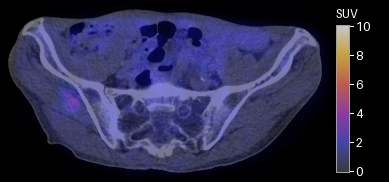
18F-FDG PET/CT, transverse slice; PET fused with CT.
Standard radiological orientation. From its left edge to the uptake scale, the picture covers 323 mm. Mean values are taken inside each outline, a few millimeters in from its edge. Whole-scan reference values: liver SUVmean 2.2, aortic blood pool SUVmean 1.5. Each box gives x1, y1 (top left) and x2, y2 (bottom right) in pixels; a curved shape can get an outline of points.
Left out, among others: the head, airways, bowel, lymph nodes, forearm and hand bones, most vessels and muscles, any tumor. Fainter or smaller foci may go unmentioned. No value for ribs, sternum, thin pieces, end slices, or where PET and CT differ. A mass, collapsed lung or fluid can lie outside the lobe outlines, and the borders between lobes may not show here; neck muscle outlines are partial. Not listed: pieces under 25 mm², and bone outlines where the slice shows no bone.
Pelvic level.
| Structure | Location | Uptake |
|---|---|---|
| left iliac artery | x1=208 y1=64 x2=213 y2=71 | - |
| right iliac artery | x1=122 y1=59 x2=132 y2=66 | - |
| left iliac vein | x1=190 y1=76 x2=213 y2=88 | - |
| right iliac vein | x1=117 y1=67 x2=127 y2=77 | - |
| left deep back muscles | x1=173 y1=152 x2=189 y2=165 | - |
| right deep back muscles | x1=128 y1=149 x2=152 y2=163 | SUVmean about 0.9 |
| left gluteus maximus | x1=205 y1=123 x2=270 y2=160 | SUVmean about 0.7 |
| right gluteus maximus | outline 47,109 100,136 116,157 93,154 65,139 51,125 45,114 | SUVmean about 0.8 |
| left gluteus medius | outline 307,64 312,64 315,69 315,80 309,91 280,111 231,128 230,124 244,107 254,99 278,92 295,81 | SUVmean about 0.7 |
| right gluteus medius | outline 17,59 23,59 48,83 66,90 62,96 68,109 76,109 79,101 83,104 89,119 76,119 48,105 20,82 14,71 | SUVmean about 0.9 |
| left gluteus minimus | outline 299,55 303,58 303,63 292,80 275,91 256,95 259,89 283,76 | - |
| right gluteus minimus | outline 28,39 32,39 35,44 39,60 66,85 53,82 34,69 28,57 | - |
| left iliopsoas | x1=213 y1=43 x2=283 y2=83 | SUVmean about 1.0 |
| right iliopsoas | x1=54 y1=38 x2=123 y2=80 | SUVmean about 1.0 |
| left ilium | outline 296,29 306,30 315,45 301,46 283,75 251,92 216,142 205,149 205,118 217,92 225,86 249,83 266,72 | SUVmean about 1.1 |
| right ilium | outline 33,19 43,19 56,55 71,72 103,86 115,116 116,143 113,148 97,129 76,87 42,62 39,43 32,35 24,34 24,27 | SUVmean about 1.2 |
| sacrum | x1=105 y1=83 x2=216 y2=157 | SUVmean about 1.1 |